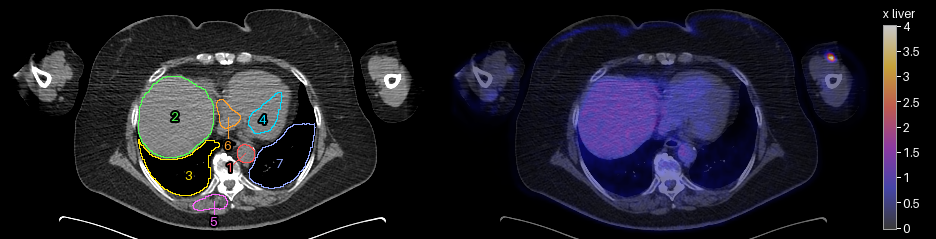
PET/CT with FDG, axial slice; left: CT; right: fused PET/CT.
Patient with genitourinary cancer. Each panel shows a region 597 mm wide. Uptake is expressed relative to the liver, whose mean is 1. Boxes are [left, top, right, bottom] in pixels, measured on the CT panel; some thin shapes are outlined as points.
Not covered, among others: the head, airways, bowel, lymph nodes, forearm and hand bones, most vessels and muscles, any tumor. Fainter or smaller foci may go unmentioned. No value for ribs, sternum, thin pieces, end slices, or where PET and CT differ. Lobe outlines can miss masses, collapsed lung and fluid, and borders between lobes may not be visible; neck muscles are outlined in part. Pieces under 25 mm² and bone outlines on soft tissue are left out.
Level of the lung bases and upper abdomen.
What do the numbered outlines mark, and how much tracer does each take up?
1: aorta, mean uptake 0.9 times the liver's
2: liver, mean uptake on this slice 1.1 times the whole liver's mean
3: right lower lobe, mean uptake 0.4 times the liver's
4: left ventricle, mean uptake 0.6 times the liver's
5: right deep back muscles, mean uptake 0.3 times the liver's
6: right atrium, mean uptake 0.9 times the liver's
7: left lower lobe, mean uptake 0.3 times the liver's
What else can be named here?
Left upper lobe: [294, 84, 314, 123]; mean uptake 0.1 times the liver's
Myocardium: outline 277,82 286,87 291,97 286,120 282,130 275,136 261,138 255,134 270,131 278,119 282,92 275,92 253,110 248,116 247,123 243,121 242,114 261,91; mean uptake 0.5 times the liver's
Left atrium: [245, 126, 253, 134]
Right ventricle: [222, 70, 277, 114]; mean uptake 0.7 times the liver's
Inferior vena cava: [217, 124, 233, 134]
Left deep back muscles: [236, 191, 269, 205]; mean uptake 0.3 times the liver's
Left humerus: [384, 74, 400, 88]; mean uptake 0.3 times the liver's
Right humerus: [32, 66, 51, 87]; mean uptake 0.3 times the liver's
Sternum: [220, 54, 232, 63]
Vertebrae (parts of two levels): [215, 159, 242, 189] and [218, 187, 242, 199]; mean uptake 0.8 times the liver's
Right ribs: [149, 68, 163, 81] and [131, 107, 137, 127] and outline 140,161 152,179 173,200 168,198 153,186 143,172 and [203, 177, 217, 194]
Left ribs: [293, 69, 306, 85] and [315, 107, 320, 126] and [288, 156, 312, 191] and [240, 176, 260, 189]
A focus of increased uptake lies in or next to an arm or hand, at [387, 54, 392, 60]; peak above 4 times the liver's mean, the top of the scale.